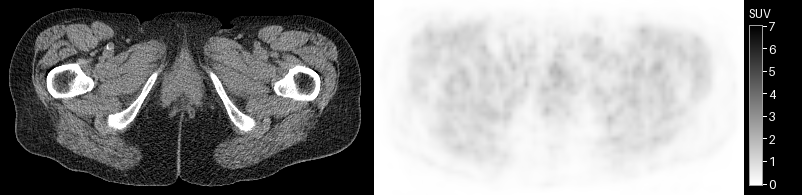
PET/CT with FDG, axial slice; CT on the left, PET in inverted gray scale on the right.
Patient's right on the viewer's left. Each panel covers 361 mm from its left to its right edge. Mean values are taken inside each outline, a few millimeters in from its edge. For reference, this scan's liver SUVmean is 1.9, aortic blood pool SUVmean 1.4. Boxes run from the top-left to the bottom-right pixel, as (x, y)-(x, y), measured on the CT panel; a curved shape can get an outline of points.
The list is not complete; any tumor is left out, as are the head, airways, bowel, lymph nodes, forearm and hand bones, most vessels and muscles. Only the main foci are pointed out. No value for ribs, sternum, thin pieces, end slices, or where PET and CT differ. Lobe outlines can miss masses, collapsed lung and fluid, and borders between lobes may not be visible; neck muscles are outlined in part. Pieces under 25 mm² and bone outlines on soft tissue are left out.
Pelvic level.
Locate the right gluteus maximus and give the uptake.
At (53, 111)-(138, 167); SUVmean 0.8.
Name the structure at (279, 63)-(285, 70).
Left iliopsoas.
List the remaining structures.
Left femur: (274, 65)-(320, 100); SUVmean 0.8
Right inferior pubic (ischiopubic) ramus and ischium: outline (153, 74) (157, 74) (154, 83) (132, 120) (123, 128) (115, 130) (110, 127) (109, 115) (129, 108); SUVmean 1.1
Right femur: (47, 63)-(93, 98); SUVmean 0.8
Left gluteus maximus: (216, 111)-(312, 167); SUVmean 0.7
Left inferior pubic (ischiopubic) ramus and ischium: outline (210, 72) (220, 81) (224, 93) (235, 108) (254, 120) (251, 130) (241, 130) (230, 119); SUVmean 1.0